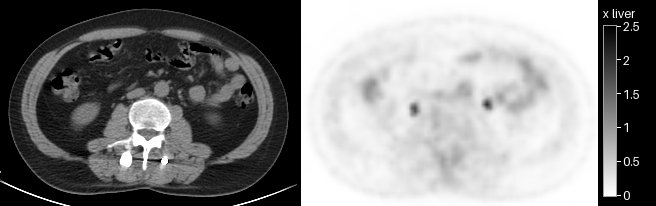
[18F]FDG PET/CT, transverse slice; left: CT; right: PET, darker meaning more uptake.
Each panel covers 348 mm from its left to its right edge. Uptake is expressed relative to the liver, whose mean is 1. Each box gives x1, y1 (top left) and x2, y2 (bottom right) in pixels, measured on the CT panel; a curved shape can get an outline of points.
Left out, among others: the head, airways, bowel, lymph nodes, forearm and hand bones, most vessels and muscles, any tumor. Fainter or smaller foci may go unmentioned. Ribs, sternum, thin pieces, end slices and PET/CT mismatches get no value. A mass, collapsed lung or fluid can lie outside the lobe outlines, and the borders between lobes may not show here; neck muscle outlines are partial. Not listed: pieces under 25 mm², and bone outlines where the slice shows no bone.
The slice passes through the abdomen.
[{"structure": "right kidney", "location": "x1=72 y1=103 x2=98 y2=124"}, {"structure": "aorta", "location": "x1=154 y1=81 x2=169 y2=96"}, {"structure": "inferior vena cava", "location": "x1=128 y1=88 x2=143 y2=97"}, {"structure": "left deep back muscles", "location": "x1=151 y1=154 x2=200 y2=183", "uptake": "mean uptake 0.3 times the liver's"}, {"structure": "right deep back muscles", "location": "x1=91 y1=150 x2=138 y2=181", "uptake": "mean uptake 0.3 times the liver's"}, {"structure": "left psoas", "location": "x1=170 y1=109 x2=189 y2=143", "uptake": "mean uptake 0.3 times the liver's"}, {"structure": "right psoas", "location": "x1=106 y1=107 x2=127 y2=138", "uptake": "mean uptake 0.4 times the liver's"}, {"structure": "vertebra", "location": "x1=129 y1=99 x2=169 y2=130 and outline 134,134 146,141 158,136 162,137 159,146 154,145 148,150 145,168 143,168 144,148 141,144 134,145 130,141 127,144 118,143 109,146 118,141 127,140", "uptake": "mean uptake 0.6 times the liver's"}]